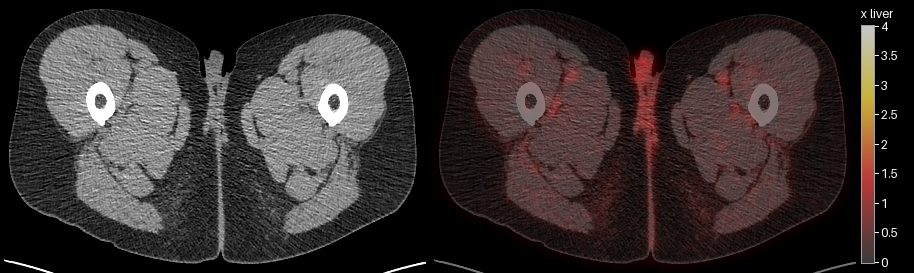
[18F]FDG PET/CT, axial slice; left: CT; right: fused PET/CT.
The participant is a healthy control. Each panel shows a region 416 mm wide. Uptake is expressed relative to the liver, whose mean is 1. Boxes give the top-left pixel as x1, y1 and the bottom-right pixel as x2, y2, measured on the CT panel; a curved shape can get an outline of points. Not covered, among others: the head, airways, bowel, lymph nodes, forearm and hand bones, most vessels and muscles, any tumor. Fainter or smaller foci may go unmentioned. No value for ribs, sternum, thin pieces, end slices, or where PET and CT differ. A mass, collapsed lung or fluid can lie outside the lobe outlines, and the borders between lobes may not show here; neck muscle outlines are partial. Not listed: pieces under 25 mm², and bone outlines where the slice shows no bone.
Upper thighs.
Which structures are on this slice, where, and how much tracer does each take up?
Structures:
Left gluteus maximus: x1=294 y1=160 x2=354 y2=230; about 0.3 x liver
Right gluteus maximus: x1=78 y1=156 x2=159 y2=227; about 0.3 x liver
Left femur: x1=318 y1=83 x2=348 y2=126; about 0.2 x liver
Right femur: x1=86 y1=81 x2=115 y2=125; about 0.2 x liver